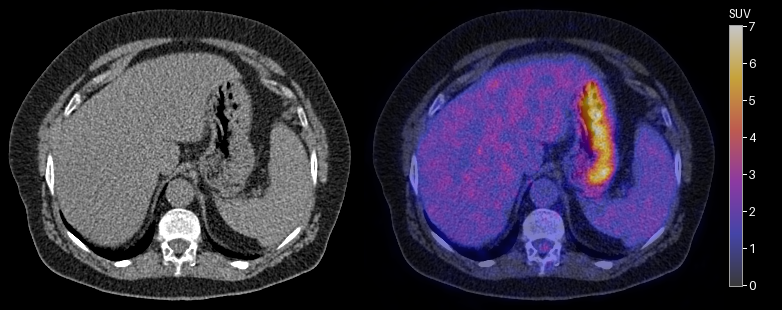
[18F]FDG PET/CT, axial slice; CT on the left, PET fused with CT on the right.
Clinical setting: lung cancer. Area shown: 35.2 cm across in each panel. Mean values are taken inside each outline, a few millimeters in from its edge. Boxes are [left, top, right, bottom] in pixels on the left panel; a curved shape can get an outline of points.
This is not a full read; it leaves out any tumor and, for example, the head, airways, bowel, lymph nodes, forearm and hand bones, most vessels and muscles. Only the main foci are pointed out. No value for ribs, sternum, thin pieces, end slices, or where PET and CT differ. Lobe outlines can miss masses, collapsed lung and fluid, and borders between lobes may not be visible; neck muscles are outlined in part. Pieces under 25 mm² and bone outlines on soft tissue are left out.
Lower chest and upper abdomen.
On this slice:
- Liver: [55, 52, 240, 246]; SUVmean 2.0
- Right lower lobe: outline 150,227 153,227 151,240 137,254 119,260 110,260 92,249 92,247 114,253 126,252 136,247 146,237 and [67, 226, 79, 237]
- Spleen: [217, 122, 310, 246]; SUVmean 1.8
- Stomach: [198, 79, 254, 194]; SUVmean 4.1; within 1 cm of its outline or inside it: peak SUV 6.9 in this picture
- Aorta: [166, 178, 194, 206]; SUVmean 1.4
- Inferior vena cava: [155, 162, 165, 171]
- Left deep back muscles: [186, 256, 234, 278]; SUVmean 0.5
- Right deep back muscles: [124, 255, 173, 277]; SUVmean 0.6
- Vertebrae (parts of two levels): [158, 209, 200, 265] and [167, 256, 188, 272]
- Right ribs: [66, 95, 79, 114] and [46, 155, 52, 192] and [67, 230, 88, 251] and [115, 261, 128, 266]
- Left ribs: [298, 109, 306, 125] and [312, 150, 316, 180] and [278, 227, 300, 248] and [232, 263, 248, 268]